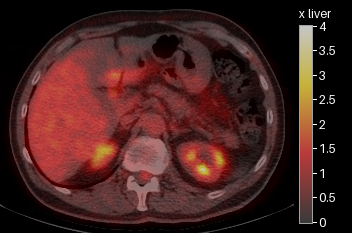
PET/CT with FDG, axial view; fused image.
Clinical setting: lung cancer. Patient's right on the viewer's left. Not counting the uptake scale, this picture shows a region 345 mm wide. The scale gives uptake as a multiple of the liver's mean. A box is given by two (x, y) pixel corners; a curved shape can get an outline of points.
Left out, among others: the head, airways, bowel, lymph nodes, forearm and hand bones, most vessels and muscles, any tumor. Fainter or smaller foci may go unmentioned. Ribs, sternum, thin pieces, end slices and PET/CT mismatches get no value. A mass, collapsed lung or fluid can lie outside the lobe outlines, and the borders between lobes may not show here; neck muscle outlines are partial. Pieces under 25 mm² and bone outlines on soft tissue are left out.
Abdomen.
Left adrenal gland at (170, 124)-(186, 137). The right adrenal gland is at (118, 125)-(130, 131). Left kidney, (177, 141)-(222, 182), mean uptake 1.6 times the liver's. Right kidney at (93, 144)-(117, 167). Liver (28, 33)-(159, 179): mean uptake on this slice 1.2 times the whole liver's mean. Right lower lobe: (25, 132)-(28, 150). Pancreas: (148, 84)-(190, 115) and (216, 129)-(233, 140). Spleen: (232, 165)-(246, 177). Stomach (148, 33)-(211, 92) and (138, 59)-(144, 65): mean uptake 0.3 times the liver's. The aorta is at (141, 114)-(164, 136), mean uptake 1.0 times the liver's. Inferior vena cava at (120, 114)-(135, 124). The portal and splenic vein is at (101, 92)-(128, 105) and (191, 123)-(213, 138). Left deep back muscles (148, 188)-(204, 211): mean uptake 0.4 times the liver's. Right deep back muscles, (76, 187)-(136, 211), mean uptake 0.4 times the liver's. Vertebrae (parts of two levels) at (124, 141)-(164, 174) and (127, 176)-(132, 185) and (151, 177)-(159, 191) and (128, 182)-(153, 210). Right ribs: (32, 72)-(39, 84) and (22, 104)-(26, 117) and (23, 147)-(30, 162) and (55, 186)-(69, 193). The left ribs are at (260, 75)-(267, 88) and (267, 110)-(271, 123) and (255, 156)-(266, 170) and (208, 190)-(224, 198).
Increased uptake in or close to the left kidney lies at (187, 152)-(193, 159), (196, 163)-(209, 175) and (215, 152)-(224, 165); highest among them: peak uptake 3.7 times the liver's mean. On PET there is increased uptake at (94, 145)-(112, 162), in or next to the right kidney (peak uptake 2.7 times the liver's mean).